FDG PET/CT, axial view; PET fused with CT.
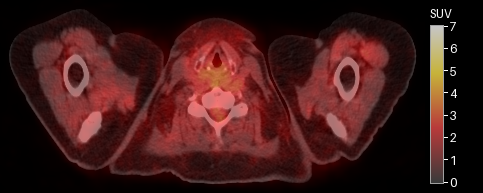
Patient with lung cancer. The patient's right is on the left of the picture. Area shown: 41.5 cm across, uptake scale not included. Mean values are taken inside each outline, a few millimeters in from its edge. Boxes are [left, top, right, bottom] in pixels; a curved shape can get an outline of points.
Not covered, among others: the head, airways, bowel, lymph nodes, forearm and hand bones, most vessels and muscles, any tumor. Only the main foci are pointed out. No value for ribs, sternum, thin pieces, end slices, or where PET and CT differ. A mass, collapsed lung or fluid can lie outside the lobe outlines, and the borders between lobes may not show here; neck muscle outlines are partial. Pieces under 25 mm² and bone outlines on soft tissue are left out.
The slice passes through the middle of the neck.
[{"structure": "left deep back muscles (part)", "location": "[227, 127, 244, 143]"}, {"structure": "right deep back muscles (part)", "location": "[187, 130, 201, 141]"}, {"structure": "left humerus", "location": "[334, 56, 358, 102]", "uptake": "SUVmean about 1.0"}, {"structure": "right humerus", "location": "[64, 54, 88, 97]", "uptake": "SUVmean about 0.9"}, {"structure": "left scapula", "location": "[326, 114, 346, 139]"}, {"structure": "right scapula", "location": "[79, 112, 101, 141]", "uptake": "SUVmean about 1.7"}, {"structure": "cervical vertebrae (parts of two levels)", "location": "[204, 87, 231, 106] and [222, 96, 232, 108] and [202, 98, 212, 106] and outline 192,102 198,104 215,122 223,121 233,107 241,102 246,106 246,112 232,115 216,134 216,129 208,118 189,111"}]